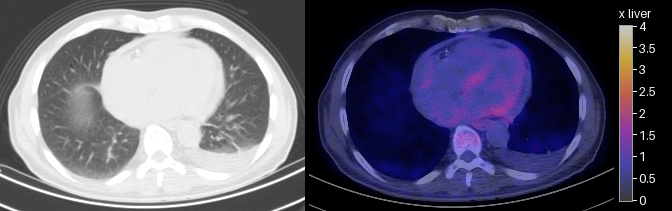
[18F]FDG PET/CT, axial slice (lung window); left: CT; right: fused PET/CT.
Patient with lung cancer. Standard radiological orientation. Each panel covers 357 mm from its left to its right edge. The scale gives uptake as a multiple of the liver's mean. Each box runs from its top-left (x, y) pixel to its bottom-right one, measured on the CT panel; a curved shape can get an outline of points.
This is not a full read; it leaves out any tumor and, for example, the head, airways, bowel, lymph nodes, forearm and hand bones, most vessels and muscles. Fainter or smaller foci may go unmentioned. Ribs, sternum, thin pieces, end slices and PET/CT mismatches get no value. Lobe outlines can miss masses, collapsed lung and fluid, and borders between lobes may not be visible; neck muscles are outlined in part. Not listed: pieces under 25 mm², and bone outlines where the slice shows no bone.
Thoracic level.
On this slice:
- Left lower lobe: (200, 75) to (269, 149); mean uptake 0.3 times the liver's
- Right lower lobe: (38, 89) to (137, 175); mean uptake 0.4 times the liver's
- Right middle lobe: (37, 29) to (136, 102); mean uptake 0.3 times the liver's
- Left upper lobe: outline (199, 28) (212, 30) (243, 49) (256, 62) (262, 74) (242, 80) (227, 91) (223, 63) (216, 49) (207, 42) (187, 35); mean uptake 0.2 times the liver's
- Myocardium: outline (202, 47) (215, 53) (220, 82) (213, 101) (205, 111) (195, 115) (187, 114) (183, 111) (201, 103) (213, 82) (213, 61) (207, 53) (199, 52) (192, 56) (176, 75) (164, 80) (156, 88) (154, 83) (185, 54)
- Left atrium: (130, 94) to (182, 121); mean uptake 0.9 times the liver's
- Right atrium: (103, 57) to (151, 114); mean uptake 0.8 times the liver's
- Left ventricle: (157, 53) to (213, 110); mean uptake 0.9 times the liver's
- Right ventricle: (134, 39) to (192, 83); mean uptake 0.8 times the liver's
- Aorta: (177, 124) to (199, 146); mean uptake 0.8 times the liver's
- Left deep back muscles: (163, 170) to (199, 190); mean uptake 0.4 times the liver's
- Right deep back muscles: (123, 171) to (156, 191); mean uptake 0.5 times the liver's
- Sternum: (139, 21) to (156, 32)
- Vertebrae (parts of two levels): (144, 127) to (171, 155) and (136, 158) to (184, 177) and (158, 173) to (161, 185); mean uptake 1.2 times the liver's
- Right ribs: (32, 64) to (43, 92) and (31, 110) to (39, 135) and (45, 152) to (74, 180) and (108, 170) to (131, 183)
- Left ribs: (219, 29) to (228, 35) and (257, 59) to (271, 82) and (270, 96) to (276, 119) and (252, 135) to (270, 162) and (197, 170) to (225, 179)